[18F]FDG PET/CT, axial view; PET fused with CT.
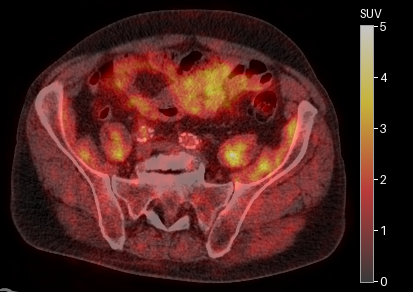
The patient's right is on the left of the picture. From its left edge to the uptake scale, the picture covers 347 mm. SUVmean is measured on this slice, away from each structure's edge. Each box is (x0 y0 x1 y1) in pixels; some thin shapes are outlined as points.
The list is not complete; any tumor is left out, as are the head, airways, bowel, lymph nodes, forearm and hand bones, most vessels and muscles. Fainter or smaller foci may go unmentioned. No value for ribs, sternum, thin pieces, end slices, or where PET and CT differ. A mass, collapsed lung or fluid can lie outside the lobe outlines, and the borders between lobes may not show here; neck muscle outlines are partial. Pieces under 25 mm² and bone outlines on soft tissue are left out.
Pelvic level.
[{"structure": "left iliac artery", "location": "(179 133 201 147)"}, {"structure": "right iliac artery", "location": "(136 125 152 141)"}, {"structure": "left iliac vein", "location": "(158 142 183 152) and (187 150 206 161)"}, {"structure": "right common iliac vein", "location": "(136 143 150 156)"}, {"structure": "left deep back muscles", "location": "(171 233 201 259)", "uptake": "SUVmean 0.9"}, {"structure": "right deep back muscles", "location": "(128 227 161 256)", "uptake": "SUVmean 1.0"}, {"structure": "left gluteus maximus", "location": "(233 217 303 261)", "uptake": "SUVmean 1.1"}, {"structure": "right gluteus maximus", "location": "(53 205 97 243)", "uptake": "SUVmean 0.8"}, {"structure": "left gluteus medius", "location": "outline 319,137 326,139 331,150 331,173 323,192 297,209 264,223 247,224 248,214 259,199 289,182 307,166", "uptake": "SUVmean 1.1"}, {"structure": "right gluteus medius", "location": "(28 125 93 213)", "uptake": "SUVmean 0.9"}, {"structure": "left iliopsoas", "location": "(218 117 295 179)", "uptake": "SUVmean 2.4"}, {"structure": "right iliopsoas", "location": "(64 108 130 170)", "uptake": "SUVmean 1.9"}, {"structure": "left ilium", "location": "outline 302,101 308,101 316,109 304,157 251,202 230,249 219,257 211,257 206,242 212,225 231,200 235,184 258,181 285,160 297,131 298,106", "uptake": "SUVmean 1.1"}, {"structure": "right ilium", "location": "outline 53,81 62,84 62,128 69,145 90,167 109,176 110,191 124,221 121,249 114,249 103,237 90,184 56,145 37,114 37,93", "uptake": "SUVmean 1.2"}, {"structure": "sacrum", "location": "(111 170 233 232)", "uptake": "SUVmean 1.1"}, {"structure": "vertebra", "location": "(145 153 191 169)"}]